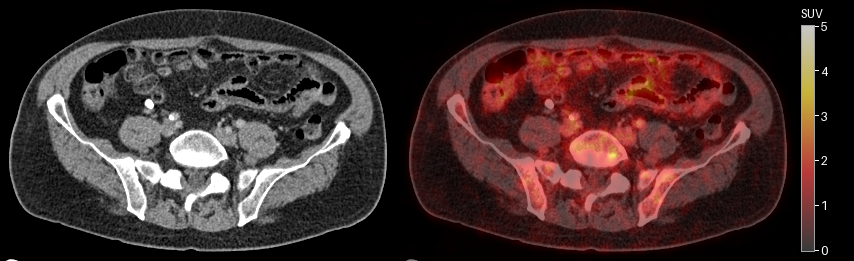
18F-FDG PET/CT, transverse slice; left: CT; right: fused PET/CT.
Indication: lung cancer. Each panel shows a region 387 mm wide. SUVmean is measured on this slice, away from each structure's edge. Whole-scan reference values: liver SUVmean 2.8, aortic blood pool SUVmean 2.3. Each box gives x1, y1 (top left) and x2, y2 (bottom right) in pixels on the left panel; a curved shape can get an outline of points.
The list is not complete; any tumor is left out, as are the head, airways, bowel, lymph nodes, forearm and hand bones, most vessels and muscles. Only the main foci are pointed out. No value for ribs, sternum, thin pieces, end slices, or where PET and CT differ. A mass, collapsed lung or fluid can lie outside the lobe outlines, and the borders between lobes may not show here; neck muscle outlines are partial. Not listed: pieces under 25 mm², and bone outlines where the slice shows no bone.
Pelvic level.
On this slice:
- Left iliac artery: x1=235 y1=118 x2=244 y2=126
- Right iliac artery: x1=169 y1=112 x2=177 y2=119
- Left iliac vein: x1=214 y1=127 x2=236 y2=145; SUVmean 2.0, below the liver
- Right iliac vein: x1=160 y1=120 x2=174 y2=136
- Left deep back muscles: x1=197 y1=197 x2=234 y2=230; SUVmean 0.8
- Right deep back muscles: x1=149 y1=189 x2=185 y2=227; SUVmean 0.7
- Right gluteus maximus: x1=100 y1=201 x2=122 y2=216
- Left gluteus medius: x1=265 y1=147 x2=342 y2=208; SUVmean 0.6
- Right gluteus medius: outline 48,120 53,120 72,140 110,167 124,191 120,199 75,176 61,163 52,148; SUVmean 0.6
- Left psoas: x1=238 y1=123 x2=274 y2=157; SUVmean 0.8
- Left iliacus: x1=269 y1=147 x2=314 y2=166
- Right psoas: x1=121 y1=117 x2=159 y2=148; SUVmean 0.9
- Right iliacus: x1=89 y1=138 x2=124 y2=156
- Left ilium: outline 340,121 350,131 348,136 301,168 278,177 262,198 256,217 238,225 238,204 251,194 260,172 263,169 287,169 307,160 328,142; SUVmean 1.6
- Right ilium: outline 57,92 64,100 68,120 81,137 96,144 112,158 133,160 133,170 145,195 144,219 128,210 125,186 115,167 90,145 69,133 49,111 48,100; SUVmean 1.6
- Sacrum: x1=134 y1=160 x2=179 y2=183 and x1=237 y1=169 x2=256 y2=190 and x1=214 y1=174 x2=227 y2=183; SUVmean 1.7
- Vertebra: x1=169 y1=131 x2=225 y2=166 and x1=202 y1=180 x2=224 y2=194 and x1=166 y1=181 x2=181 y2=188 and x1=185 y1=194 x2=194 y2=210; SUVmean 2.2